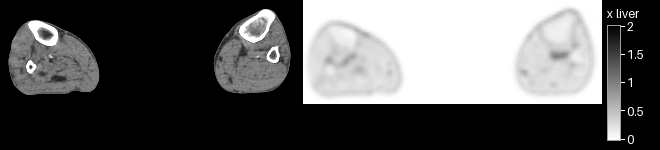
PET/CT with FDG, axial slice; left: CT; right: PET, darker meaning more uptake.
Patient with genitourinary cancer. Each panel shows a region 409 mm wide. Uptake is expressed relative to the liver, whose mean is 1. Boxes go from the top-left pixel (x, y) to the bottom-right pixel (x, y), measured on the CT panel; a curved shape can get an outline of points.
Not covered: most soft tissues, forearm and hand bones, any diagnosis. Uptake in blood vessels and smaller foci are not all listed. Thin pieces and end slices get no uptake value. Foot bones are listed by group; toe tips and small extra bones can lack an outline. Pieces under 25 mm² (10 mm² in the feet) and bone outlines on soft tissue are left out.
Lower legs.
The left fibula is at (267, 46) to (279, 62), about 0.2 x liver. Right fibula: (26, 61) to (35, 72). Left tibia, (239, 9) to (274, 42), about 0.2 x liver. The right tibia is at (28, 21) to (57, 45), about 0.2 x liver.